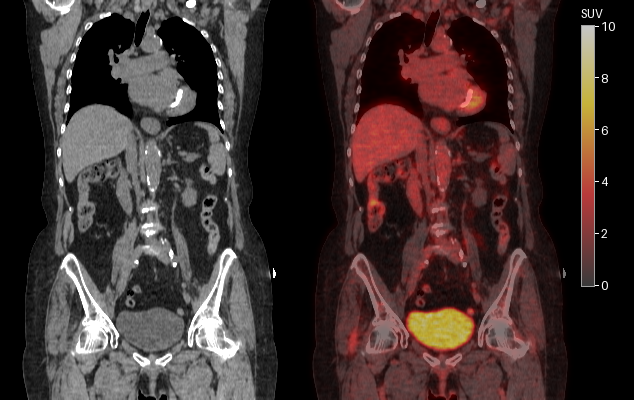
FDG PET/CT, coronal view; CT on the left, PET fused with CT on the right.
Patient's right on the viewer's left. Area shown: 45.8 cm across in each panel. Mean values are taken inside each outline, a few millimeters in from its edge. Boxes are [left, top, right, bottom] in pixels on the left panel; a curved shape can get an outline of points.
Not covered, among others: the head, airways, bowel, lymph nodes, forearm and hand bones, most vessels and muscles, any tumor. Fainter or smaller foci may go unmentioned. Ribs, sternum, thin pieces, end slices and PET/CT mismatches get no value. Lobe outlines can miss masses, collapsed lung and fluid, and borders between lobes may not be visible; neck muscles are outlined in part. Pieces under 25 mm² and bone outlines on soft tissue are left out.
The plane lies in the middle of the trunk.
On this slice:
- Left adrenal gland: [166, 153, 174, 164]
- Urinary bladder: [117, 311, 183, 350]; peak SUV 8.9 in this picture
- Left kidney: [180, 179, 196, 206]
- Liver: [62, 105, 132, 181]; SUVmean 3.1
- Left lower lobe: outline 202,88 216,89 215,110 221,131 213,122 196,120 195,118 181,120 174,124 166,124 170,118 179,118 189,114 196,106 197,91; SUVmean 0.4, well below the liver
- Right lower lobe: [67, 77, 130, 120]; SUVmean 0.6, well below the liver
- Right middle lobe: [71, 67, 123, 87]; SUVmean 0.6, well below the liver
- Left upper lobe: [157, 18, 216, 90]; SUVmean 0.5, well below the liver
- Right upper lobe: [73, 14, 133, 73]; SUVmean 0.5, well below the liver
- Pancreas: [183, 154, 195, 162]
- Spleen: [194, 121, 226, 174]
- Right thyroid lobe: [134, 0, 139, 11]
- Myocardium: [166, 86, 196, 117]; SUVmean 2.9, similar to the liver
- Left atrium: [130, 75, 175, 108]; SUVmean 2.6, below the liver
- Left ventricle: [167, 89, 187, 110]; SUVmean 3.7, above the liver
- Aorta: [145, 139, 160, 192] and [142, 35, 160, 50]; SUVmean 2.8, similar to the liver
- Left iliac artery: [161, 239, 176, 266] and [181, 284, 184, 287]
- Right iliac artery: [134, 261, 137, 264]
- Left iliac vein: [151, 239, 168, 264] and [183, 291, 189, 303]; SUVmean 1.9, below the liver
- Right iliac vein: [130, 244, 141, 267] and [118, 270, 129, 294]
- Inferior vena cava: [126, 135, 140, 199]; SUVmean 2.1, below the liver
- Portal and splenic vein: [178, 151, 185, 155]
- Pulmonary artery: [117, 53, 167, 74]; SUVmean 2.6, below the liver
- Left gluteus medius: [230, 261, 250, 331]; SUVmean 1.0
- Right gluteus medius: [46, 272, 67, 343]; SUVmean 1.0
- Left gluteus minimus: [220, 284, 234, 332]; SUVmean 0.8
- Right gluteus minimus: [65, 281, 81, 338]; SUVmean 0.8
- Left iliopsoas: outline 176,232 179,233 184,242 190,268 190,278 198,286 207,280 214,263 218,265 217,278 209,294 196,310 192,306 192,289 184,280 178,264 and [214, 360, 221, 369]; SUVmean 0.8
- Right iliopsoas: outline 128,226 132,230 132,238 127,274 124,283 113,295 108,315 104,315 86,287 84,274 88,275 92,283 101,291 111,285 114,249 and [82, 358, 93, 371]; SUVmean 1.0
- Left ilium and acetabulum: outline 227,247 231,249 235,257 224,275 221,288 217,309 217,315 221,322 219,325 203,325 198,331 196,329 193,333 191,346 189,346 187,343 189,326 216,281 221,256; SUVmean 1.2
- Left pubic bone: [155, 353, 171, 367]; SUVmean 1.7
- Right ilium and acetabulum: outline 69,253 77,261 81,276 92,299 116,330 119,343 113,348 110,345 110,340 102,331 99,329 87,329 82,324 86,314 78,289 70,275 61,267 62,261; SUVmean 1.3
- Right pubic bone: [133, 353, 148, 366]; SUVmean 1.3
- Left clavicle: [186, 0, 194, 8]
- Left femur: [196, 323, 239, 360]; SUVmean 0.8
- Right femur: [72, 326, 107, 355]; SUVmean 0.8
- Right humerus: [46, 0, 74, 11]; SUVmean 0.7
- Right scapula: [60, 11, 67, 15]
- Vertebrae (parts of two levels): [142, 209, 150, 211] and [145, 230, 154, 234]
- Right ribs: [100, 14, 109, 18] and [84, 23, 91, 29] and [76, 39, 80, 46] and [70, 54, 74, 62] and [67, 70, 70, 78] and [66, 86, 70, 94] and [64, 104, 67, 113] and [61, 125, 64, 132] and [57, 147, 59, 157] and [59, 179, 62, 185]
- Left ribs: [182, 19, 193, 25] and [201, 32, 207, 38] and [210, 46, 215, 52] and [215, 60, 220, 66] and [218, 72, 221, 80] and [218, 86, 222, 92] and [218, 102, 221, 110] and [220, 121, 224, 129] and [225, 142, 229, 150] and [229, 168, 231, 176]
Further areas of uptake in the abdomen or pelvis: [80, 200, 86, 204]; peak SUV 5.5 in this picture.